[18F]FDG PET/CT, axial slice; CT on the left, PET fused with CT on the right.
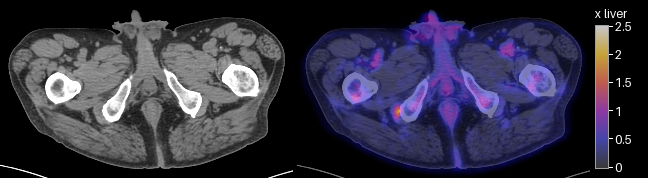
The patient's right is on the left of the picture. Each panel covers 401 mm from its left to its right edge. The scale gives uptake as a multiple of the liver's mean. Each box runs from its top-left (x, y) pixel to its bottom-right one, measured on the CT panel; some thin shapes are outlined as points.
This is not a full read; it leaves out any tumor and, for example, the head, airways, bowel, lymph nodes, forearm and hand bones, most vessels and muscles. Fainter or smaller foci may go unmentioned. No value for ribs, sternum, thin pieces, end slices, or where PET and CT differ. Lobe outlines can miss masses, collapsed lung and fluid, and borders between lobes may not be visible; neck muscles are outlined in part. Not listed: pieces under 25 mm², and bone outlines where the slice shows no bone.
Pelvis.
The left gluteus maximus is at (171, 103) to (256, 157), mean uptake 0.2 times the liver's. Right gluteus maximus (46, 113) to (142, 158): mean uptake 0.2 times the liver's. Left iliopsoas: (219, 57) to (230, 67). Left inferior pubic (ischiopubic) ramus and ischium, (163, 69) to (200, 116), mean uptake 0.7 times the liver's. Right inferior pubic (ischiopubic) ramus and ischium, (103, 76) to (131, 122), mean uptake 0.6 times the liver's. Left femur (221, 64) to (259, 96): mean uptake 0.5 times the liver's. Right femur, (46, 72) to (80, 103), mean uptake 0.6 times the liver's.